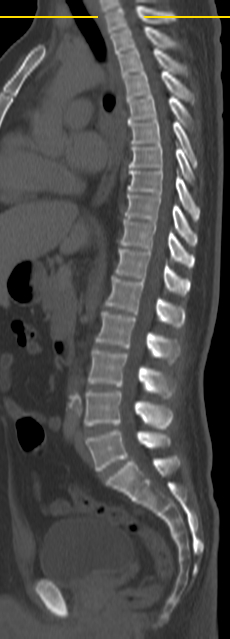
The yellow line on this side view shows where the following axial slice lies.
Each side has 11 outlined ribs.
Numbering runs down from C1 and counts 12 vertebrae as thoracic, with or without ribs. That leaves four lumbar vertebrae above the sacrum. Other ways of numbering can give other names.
Level: T1.
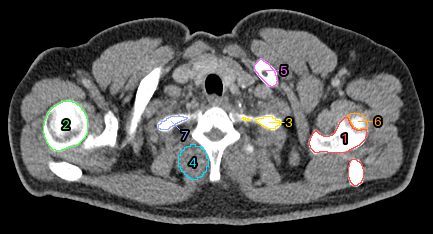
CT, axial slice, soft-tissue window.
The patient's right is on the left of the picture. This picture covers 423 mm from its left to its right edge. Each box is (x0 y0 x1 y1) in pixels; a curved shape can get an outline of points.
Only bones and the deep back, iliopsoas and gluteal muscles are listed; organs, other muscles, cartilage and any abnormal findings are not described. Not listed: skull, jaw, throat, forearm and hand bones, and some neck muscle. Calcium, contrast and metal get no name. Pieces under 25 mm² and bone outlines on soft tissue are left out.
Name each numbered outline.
1: left scapula
2: right humerus
3: left rib 1
4: right paraspinal muscles
5: left clavicle
6: left humerus
7: right rib 1
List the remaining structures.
T1: outline 213,107 225,112 239,137 223,147 219,179 212,180 209,153 192,133 201,116
Right clavicle: outline 159,67 161,72 156,85 130,134 140,85 149,73
Right scapula: (77 114 116 150) and (49 162 80 180)
Left paraspinal muscles: (223 146 252 180)